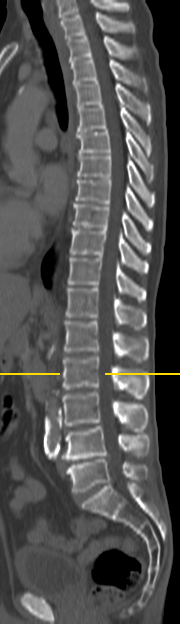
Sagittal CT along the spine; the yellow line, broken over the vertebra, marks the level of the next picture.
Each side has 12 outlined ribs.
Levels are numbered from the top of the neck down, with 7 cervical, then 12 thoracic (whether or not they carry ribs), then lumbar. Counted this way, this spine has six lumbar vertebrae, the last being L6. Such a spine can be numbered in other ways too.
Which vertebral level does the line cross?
The slice is at L3.
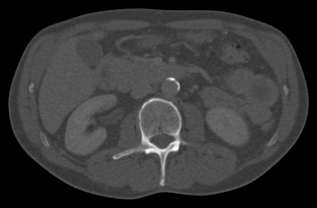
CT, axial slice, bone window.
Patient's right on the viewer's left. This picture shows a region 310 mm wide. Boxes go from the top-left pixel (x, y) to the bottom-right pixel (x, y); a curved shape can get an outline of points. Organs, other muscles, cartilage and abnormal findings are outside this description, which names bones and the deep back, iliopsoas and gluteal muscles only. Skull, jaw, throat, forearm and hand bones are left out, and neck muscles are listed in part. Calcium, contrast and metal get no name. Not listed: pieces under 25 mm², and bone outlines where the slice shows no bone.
| Structure | Location |
|---|---|
| L3 | outline (151, 98) (170, 101) (178, 109) (181, 115) (178, 137) (185, 143) (180, 143) (178, 150) (165, 157) (162, 185) (162, 164) (158, 154) (133, 151) (118, 159) (113, 157) (136, 148) (142, 142) (139, 111) |
| left rib 12 | (269, 135) to (275, 145) |
| right rib 12 | (41, 132) to (47, 145) |
| left paraspinal muscles | (168, 150) to (231, 186) |
| right paraspinal muscles | (92, 158) to (158, 188) |
| left psoas muscle | (184, 104) to (203, 138) |
| right psoas muscle | (119, 115) to (134, 145) |